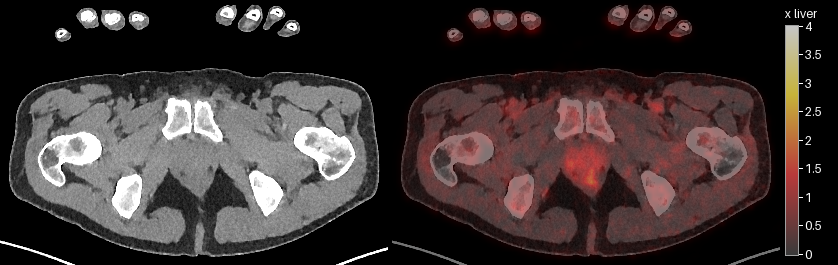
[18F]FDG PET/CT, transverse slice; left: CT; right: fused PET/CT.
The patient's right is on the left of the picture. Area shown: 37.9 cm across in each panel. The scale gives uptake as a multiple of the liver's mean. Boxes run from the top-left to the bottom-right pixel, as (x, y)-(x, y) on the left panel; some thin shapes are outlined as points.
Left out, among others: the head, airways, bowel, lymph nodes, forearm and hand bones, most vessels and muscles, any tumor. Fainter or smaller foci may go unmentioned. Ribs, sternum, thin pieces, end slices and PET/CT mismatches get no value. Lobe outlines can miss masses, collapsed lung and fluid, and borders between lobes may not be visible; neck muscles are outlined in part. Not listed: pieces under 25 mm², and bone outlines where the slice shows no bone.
Pelvis.
| Structure | Location | Uptake |
|---|---|---|
| left gluteus maximus | outline (350, 178) (354, 178) (357, 185) (349, 197) (295, 228) (253, 239) (225, 242) (219, 237) (219, 218) (227, 210) (270, 218) (308, 186) (341, 183) | mean uptake 0.3 times the liver's |
| right gluteus maximus | outline (36, 183) (53, 187) (86, 187) (122, 220) (138, 221) (162, 212) (175, 213) (181, 221) (180, 234) (172, 240) (154, 240) (117, 231) (72, 206) (48, 199) (37, 189) | mean uptake 0.3 times the liver's |
| left iliopsoas | (281, 104)-(310, 125) | mean uptake 0.4 times the liver's |
| right iliopsoas | (77, 103)-(110, 126) | mean uptake 0.3 times the liver's |
| left ischium | (249, 171)-(282, 216) | mean uptake 0.6 times the liver's |
| left pubic bone | (194, 102)-(222, 144) | mean uptake 0.6 times the liver's |
| right ischium | (111, 175)-(142, 219) | mean uptake 0.7 times the liver's |
| right pubic bone | (163, 98)-(190, 140) | mean uptake 0.7 times the liver's |
| left femur | (294, 126)-(356, 179) | mean uptake 0.3 times the liver's |
| right femur | (37, 131)-(101, 185) | mean uptake 0.4 times the liver's |